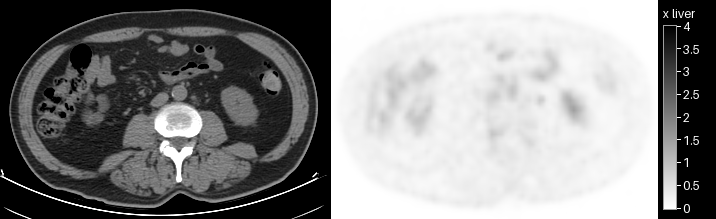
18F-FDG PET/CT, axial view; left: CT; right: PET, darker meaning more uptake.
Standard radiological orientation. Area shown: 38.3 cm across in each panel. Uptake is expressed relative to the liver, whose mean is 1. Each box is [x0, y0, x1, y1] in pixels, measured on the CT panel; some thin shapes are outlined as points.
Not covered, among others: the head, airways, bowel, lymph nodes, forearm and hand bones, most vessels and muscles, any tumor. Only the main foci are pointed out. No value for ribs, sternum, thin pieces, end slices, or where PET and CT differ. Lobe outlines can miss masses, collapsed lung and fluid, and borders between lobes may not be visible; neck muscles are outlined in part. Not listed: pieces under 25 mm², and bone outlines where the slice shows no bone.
Abdominal level.
[{"structure": "left kidney", "location": "[221, 87, 257, 125]", "uptake": "about 0.9 x liver"}, {"structure": "aorta", "location": "[171, 84, 187, 100]"}, {"structure": "IVC", "location": "[151, 92, 168, 106]"}, {"structure": "left paraspinal muscles", "location": "[184, 153, 245, 189]", "uptake": "about 0.2 x liver"}, {"structure": "right paraspinal muscles", "location": "[114, 155, 173, 192]", "uptake": "about 0.2 x liver"}, {"structure": "left psoas muscle", "location": "[203, 112, 224, 143]", "uptake": "about 0.2 x liver"}, {"structure": "right psoas muscle", "location": "[125, 115, 153, 145]", "uptake": "about 0.3 x liver"}, {"structure": "vertebrae (parts of two levels)", "location": "[155, 106, 201, 137] and [160, 141, 168, 150] and outline 166,147 170,147 178,153 183,148 191,148 191,152 181,161 179,172 181,179 179,181 177,181 175,162 164,153"}]